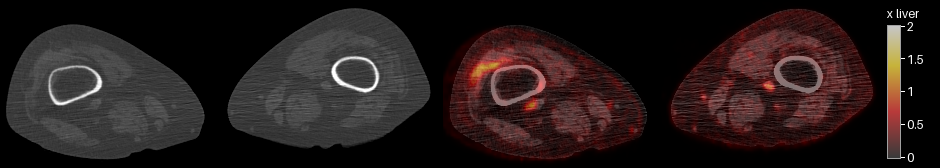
FDG PET/CT, transverse slice (bone window); left: CT; right: fused PET/CT.
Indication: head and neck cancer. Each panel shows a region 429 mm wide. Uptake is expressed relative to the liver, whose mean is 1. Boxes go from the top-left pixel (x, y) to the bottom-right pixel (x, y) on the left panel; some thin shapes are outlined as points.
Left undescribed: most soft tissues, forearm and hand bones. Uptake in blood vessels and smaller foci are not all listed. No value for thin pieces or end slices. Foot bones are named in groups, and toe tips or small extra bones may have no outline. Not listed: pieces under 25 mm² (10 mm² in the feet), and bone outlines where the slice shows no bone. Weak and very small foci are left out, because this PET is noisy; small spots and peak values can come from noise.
Thigh level.
Left femur (331, 56) to (378, 93): about 0.1 x liver. Right femur (47, 65) to (102, 105): about 0.1 x liver.